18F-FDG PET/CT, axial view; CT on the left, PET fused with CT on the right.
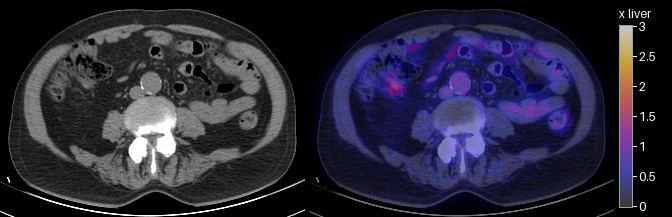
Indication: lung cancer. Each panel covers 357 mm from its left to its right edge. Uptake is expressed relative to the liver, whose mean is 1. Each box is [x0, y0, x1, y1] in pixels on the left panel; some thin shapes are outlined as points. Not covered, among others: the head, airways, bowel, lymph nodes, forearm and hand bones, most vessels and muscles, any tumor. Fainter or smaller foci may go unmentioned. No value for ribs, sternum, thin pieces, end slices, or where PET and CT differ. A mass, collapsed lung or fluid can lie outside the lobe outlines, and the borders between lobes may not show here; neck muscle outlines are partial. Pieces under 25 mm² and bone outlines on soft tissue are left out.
The slice passes through the abdomen.
[{"structure": "aorta", "location": "[141, 71, 160, 93]", "uptake": "about 0.8 x liver"}, {"structure": "IVC", "location": "[129, 86, 142, 98]"}, {"structure": "left paraspinal muscles", "location": "[159, 153, 208, 185]", "uptake": "about 0.3 x liver"}, {"structure": "right paraspinal muscles", "location": "[97, 156, 148, 187]", "uptake": "about 0.3 x liver"}, {"structure": "left psoas muscle", "location": "[178, 109, 202, 136]", "uptake": "about 0.4 x liver"}, {"structure": "right psoas muscle", "location": "[104, 112, 122, 140]", "uptake": "about 0.4 x liver"}, {"structure": "vertebrae (parts of two levels)", "location": "outline 169,118 174,120 170,129 175,144 173,152 170,152 168,145 163,141 159,142 165,135 163,132 149,131 139,134 141,128 161,124 and [129, 137, 146, 157] and [158, 143, 169, 155] and [133, 144, 145, 162] and [152, 160, 154, 171]"}]